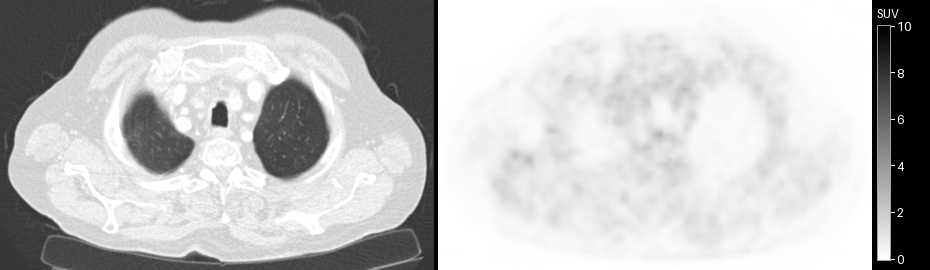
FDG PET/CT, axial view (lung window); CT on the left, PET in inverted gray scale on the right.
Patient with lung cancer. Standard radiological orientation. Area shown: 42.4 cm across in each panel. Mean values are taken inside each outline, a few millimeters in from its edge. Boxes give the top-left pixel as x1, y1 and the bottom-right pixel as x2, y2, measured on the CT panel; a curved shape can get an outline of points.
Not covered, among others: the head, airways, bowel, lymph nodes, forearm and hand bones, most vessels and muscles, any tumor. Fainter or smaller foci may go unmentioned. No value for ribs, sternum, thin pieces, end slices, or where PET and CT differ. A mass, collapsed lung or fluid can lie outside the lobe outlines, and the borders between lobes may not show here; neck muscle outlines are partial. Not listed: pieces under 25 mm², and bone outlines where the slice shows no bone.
Level of the thoracic inlet.
On this slice:
Left upper lobe: x1=253 y1=77 x2=329 y2=179; SUVmean 0.3
Right upper lobe: x1=122 y1=92 x2=194 y2=173; SUVmean 0.5
Left thyroid lobe: x1=227 y1=89 x2=242 y2=110
Right thyroid lobe: x1=192 y1=97 x2=203 y2=107 and x1=198 y1=113 x2=203 y2=117
Left deep back muscles: x1=228 y1=189 x2=261 y2=219; SUVmean 1.0
Right deep back muscles: x1=184 y1=188 x2=217 y2=219; SUVmean 0.9
Left clavicle: x1=240 y1=68 x2=251 y2=77
Right clavicle: x1=182 y1=67 x2=196 y2=77
Left scapula: x1=286 y1=209 x2=331 y2=233 and x1=334 y1=173 x2=375 y2=208; SUVmean 0.8
Right scapula: outline 67,164 83,166 94,189 102,196 123,201 114,207 115,231 104,230 108,220 105,206 92,193 82,175 65,171 and x1=127 y1=199 x2=145 y2=206; SUVmean 1.0
Sternum: x1=188 y1=39 x2=250 y2=65
Vertebrae (parts of two levels): x1=202 y1=138 x2=241 y2=165 and x1=230 y1=167 x2=258 y2=191 and x1=201 y1=169 x2=217 y2=180 and x1=184 y1=178 x2=204 y2=191 and x1=221 y1=215 x2=227 y2=222; SUVmean 1.2
Right ribs: x1=105 y1=103 x2=127 y2=162 and x1=145 y1=176 x2=187 y2=190
Left ribs: x1=275 y1=66 x2=287 y2=83 and x1=312 y1=77 x2=332 y2=110 and x1=316 y1=137 x2=340 y2=176 and x1=245 y1=167 x2=264 y2=184
Focal uptake in the lower neck or upper chest, near the midline, next to the spine, at x1=218 y1=133 x2=224 y2=137: peak SUV 3.0 in this picture. At the edge of a vertebra, degenerative change or muscle can take up FDG; infection, inflammation or a tumor can look the same.